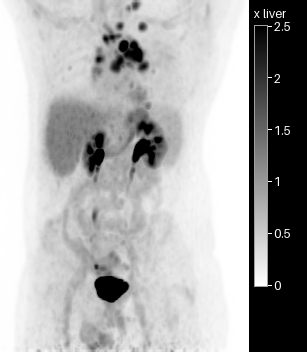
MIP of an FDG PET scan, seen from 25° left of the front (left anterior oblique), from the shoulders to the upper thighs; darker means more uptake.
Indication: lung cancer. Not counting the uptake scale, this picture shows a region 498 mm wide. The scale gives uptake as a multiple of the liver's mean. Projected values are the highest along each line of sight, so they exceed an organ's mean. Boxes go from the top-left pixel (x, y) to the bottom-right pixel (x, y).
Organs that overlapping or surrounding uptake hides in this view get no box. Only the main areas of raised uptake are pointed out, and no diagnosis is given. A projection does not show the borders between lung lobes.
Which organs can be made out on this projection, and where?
Organs that stand out:
Liver: (42, 96) to (127, 185); projected value about 1.1 x the liver's mean
Left kidney: (131, 111) to (170, 175); peak above 2.5 times the liver's mean, the top of the scale
Right kidney: (77, 124) to (110, 180); peak above 2.5 times the liver's mean, the top of the scale
Urinary bladder: (92, 274) to (130, 302); peak above 2.5 times the liver's mean, the top of the scale
An area of increased uptake lies in the chest, left of the midline, covering (110, 39) to (149, 72); peak above 2.5 times the liver's mean, the top of the scale. There is a focus of increased uptake in the chest, right of the midline (peak above 2.5 times the liver's mean, the top of the scale), at (94, 54) to (105, 65). A focus of increased uptake lies in the chest, left of the midline, at (115, 21) to (124, 30); peak uptake 2.2 times the liver's mean. A focus of increased uptake lies in the left lung field, in or next to the left upper lobe, at (138, 22) to (147, 30); peak uptake 2.1 times the liver's mean. A focus of increased uptake lies in the lower neck, left of the midline, at (131, 1) to (140, 10); peak uptake 1.9 times the liver's mean. Focal uptake in the chest, near the midline, at (108, 29) to (114, 34): peak uptake 1.7 times the liver's mean.